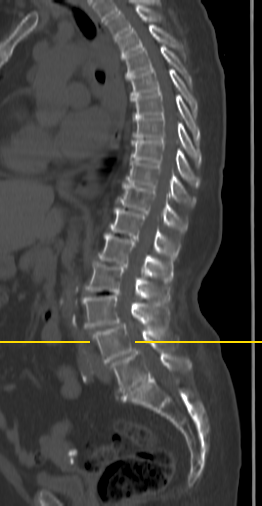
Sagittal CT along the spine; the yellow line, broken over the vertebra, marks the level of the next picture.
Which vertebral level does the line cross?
Level: L4.
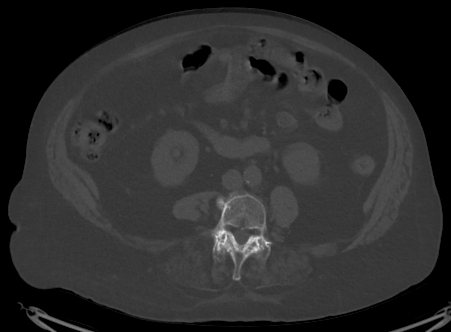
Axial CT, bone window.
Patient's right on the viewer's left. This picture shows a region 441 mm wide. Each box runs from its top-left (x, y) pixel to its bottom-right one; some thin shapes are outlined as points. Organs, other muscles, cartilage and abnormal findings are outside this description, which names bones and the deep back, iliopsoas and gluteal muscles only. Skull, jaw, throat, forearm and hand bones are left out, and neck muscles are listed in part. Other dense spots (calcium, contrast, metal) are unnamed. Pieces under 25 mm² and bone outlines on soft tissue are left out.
L4 vertebra: (212, 194) to (269, 280). The part of L5 is at (213, 236) to (220, 257) and (265, 245) to (269, 257). Left deep back muscles at (245, 252) to (307, 290). The right deep back muscles are at (164, 245) to (229, 293). Left psoas at (271, 187) to (296, 227). The right psoas is at (176, 193) to (211, 220).